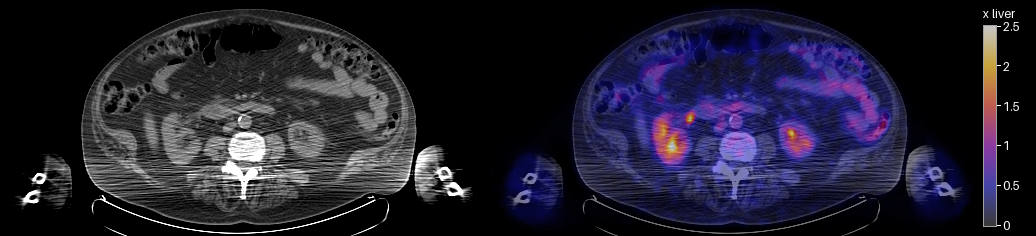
FDG PET/CT, transverse slice; CT on the left, PET fused with CT on the right.
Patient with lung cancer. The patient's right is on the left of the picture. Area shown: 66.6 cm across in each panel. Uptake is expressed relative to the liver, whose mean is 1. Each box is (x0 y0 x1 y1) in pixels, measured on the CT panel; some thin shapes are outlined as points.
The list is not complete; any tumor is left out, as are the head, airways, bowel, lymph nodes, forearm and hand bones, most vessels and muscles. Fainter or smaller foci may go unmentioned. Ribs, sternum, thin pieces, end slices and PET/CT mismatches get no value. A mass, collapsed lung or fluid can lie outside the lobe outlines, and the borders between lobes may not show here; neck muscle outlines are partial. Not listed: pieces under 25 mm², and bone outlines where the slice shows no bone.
Abdominal level.
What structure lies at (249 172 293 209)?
Left deep back muscles, mean uptake 0.3 times the liver's.
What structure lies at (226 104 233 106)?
Pancreas.
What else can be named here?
Liver: (144 113 157 147)
Left psoas: (267 135 283 161); mean uptake 0.3 times the liver's
Inferior vena cava: (223 121 236 131)
Vertebrae (parts of two levels): (228 133 263 161) and (222 162 231 171) and outline 231,166 237,168 243,176 251,169 257,173 255,177 250,178 246,182 244,198 240,197 241,181 235,174 228,171; mean uptake 0.7 times the liver's
Right deep back muscles: (195 175 238 210); mean uptake 0.2 times the liver's
Left kidney: (287 121 324 157); mean uptake 1.1 times the liver's
Aorta: (238 114 251 128); mean uptake 0.8 times the liver's
Right psoas: (204 137 225 159); mean uptake 0.3 times the liver's
Right kidney: (161 113 201 164); mean uptake 1.5 times the liver's
Increased uptake in or close to the left kidney lies at (298 131 301 135); peak uptake 2.2 times the liver's mean. On PET there is increased uptake at (177 138 185 151), in or next to the right kidney (peak above 2.5 times the liver's mean, the top of the scale).